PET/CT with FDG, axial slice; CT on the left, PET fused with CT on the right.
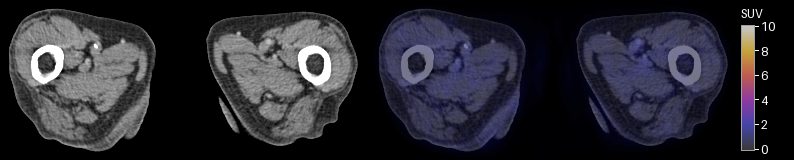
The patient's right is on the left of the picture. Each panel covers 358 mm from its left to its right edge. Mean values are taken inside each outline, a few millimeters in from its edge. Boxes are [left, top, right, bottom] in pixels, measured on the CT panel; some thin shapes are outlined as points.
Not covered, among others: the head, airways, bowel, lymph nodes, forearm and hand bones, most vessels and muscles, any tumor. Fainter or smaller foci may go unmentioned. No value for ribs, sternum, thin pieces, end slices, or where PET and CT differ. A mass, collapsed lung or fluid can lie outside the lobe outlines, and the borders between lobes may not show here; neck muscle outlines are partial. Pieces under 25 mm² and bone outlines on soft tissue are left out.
Upper thighs.
| Structure | Location | Uptake |
|---|---|---|
| left gluteus maximus | [288, 95, 318, 128] | mean SUV 0.6 |
| right gluteus maximus | [40, 100, 72, 130] | mean SUV 0.6 |
| left femur | [298, 45, 330, 85] | mean SUV 0.6 |
| right femur | [31, 44, 63, 83] | mean SUV 0.4 |